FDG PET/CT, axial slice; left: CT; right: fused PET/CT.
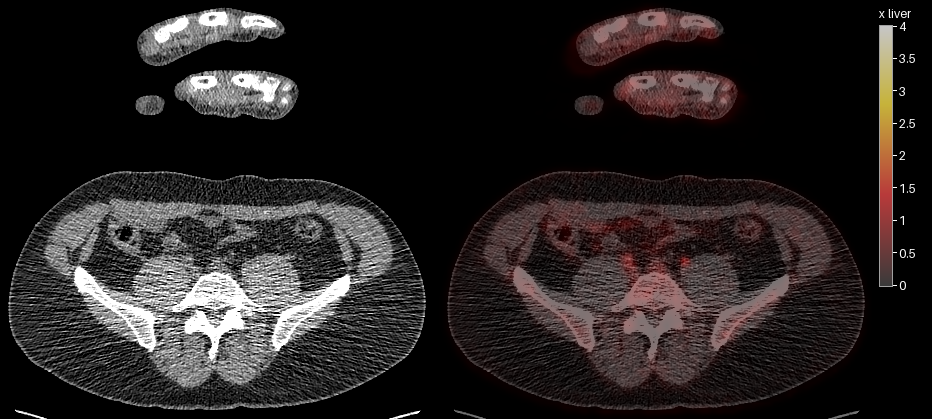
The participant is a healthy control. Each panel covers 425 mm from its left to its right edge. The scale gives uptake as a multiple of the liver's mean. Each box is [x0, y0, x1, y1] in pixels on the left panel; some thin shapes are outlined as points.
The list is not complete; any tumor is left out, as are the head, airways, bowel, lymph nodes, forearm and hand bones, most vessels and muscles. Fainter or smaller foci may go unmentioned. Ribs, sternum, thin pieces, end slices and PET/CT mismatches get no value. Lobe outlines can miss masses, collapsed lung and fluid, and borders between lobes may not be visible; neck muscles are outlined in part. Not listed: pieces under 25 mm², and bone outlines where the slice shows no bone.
Lower abdomen, at the iliac crests.
Left iliac artery at [214, 258, 225, 265]. Right iliac artery: [183, 255, 193, 265]. Left iliac vein: [210, 259, 227, 271]. Right iliac vein at [188, 266, 199, 277]. Left paraspinal muscles [222, 333, 267, 382]: about 0.2 x liver. The right paraspinal muscles are at [159, 327, 209, 383], about 0.2 x liver. Left gluteus medius: [296, 310, 333, 337]. The right gluteus medius is at [83, 298, 132, 340], about 0.2 x liver. Left psoas muscle [242, 255, 296, 305]: about 0.1 x liver. Right iliopsoas muscle [102, 256, 187, 305]: about 0.1 x liver. Left iliac bone, outline 345,275 349,275 349,289 300,321 287,342 276,351 271,336 280,312 316,298, about 0.3 x liver. Right iliac bone, outline 77,266 92,276 106,295 152,313 155,318 152,351 140,345 124,318 92,295 80,291 74,283, about 0.3 x liver. The vertebra is at outline 211,273 229,276 247,298 262,309 256,309 252,314 242,308 236,309 233,315 241,322 242,328 223,332 212,358 210,336 202,331 188,332 188,329 199,317 197,312 204,313 207,323 216,329 222,325 226,312 237,307 231,303 221,308 206,308 191,303 179,311 173,309 202,276, about 0.5 x liver.